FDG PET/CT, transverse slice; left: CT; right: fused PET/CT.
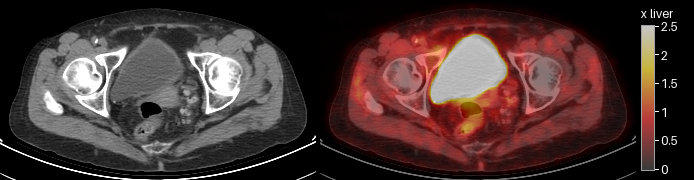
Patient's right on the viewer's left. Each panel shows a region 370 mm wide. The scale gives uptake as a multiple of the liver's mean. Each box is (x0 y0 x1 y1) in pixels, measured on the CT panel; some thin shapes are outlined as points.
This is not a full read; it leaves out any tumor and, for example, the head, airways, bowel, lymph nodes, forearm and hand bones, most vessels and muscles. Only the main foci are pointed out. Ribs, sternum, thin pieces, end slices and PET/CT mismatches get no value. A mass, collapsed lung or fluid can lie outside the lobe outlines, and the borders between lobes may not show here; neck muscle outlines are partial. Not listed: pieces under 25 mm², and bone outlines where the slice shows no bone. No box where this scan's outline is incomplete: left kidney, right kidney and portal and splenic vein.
The slice passes through the pelvis.
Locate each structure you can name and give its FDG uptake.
Outlined structures:
- Urinary bladder: (115 37 182 94); peak above 2.5 times the liver's mean, the top of the scale
- Left external iliac or femoral artery: (209 38 215 44)
- Right femoral artery: (91 37 97 42)
- Left external iliac or femoral vein: (199 41 209 51)
- Right femoral vein: (99 38 107 47)
- Left gluteus maximus: outline 274,98 279,99 280,110 272,123 188,152 178,151 180,145 195,135; mean uptake 0.5 times the liver's
- Right gluteus maximus: outline 34,108 53,117 79,120 103,129 135,148 141,157 133,159 85,140 41,128 32,118; mean uptake 0.6 times the liver's
- Left gluteus medius: (257 62 278 102)
- Right gluteus medius: (33 72 46 106)
- Left gluteus minimus: (243 55 263 98)
- Left iliopsoas: (211 35 245 54); mean uptake 0.7 times the liver's
- Right iliopsoas: (69 39 94 54); mean uptake 0.9 times the liver's
- Left hip bone around the acetabulum: (188 52 238 113); mean uptake 0.5 times the liver's
- Right hip bone around the acetabulum: outline 124,48 123,58 108,79 104,97 107,115 104,116 82,105 77,96 92,90 104,71 95,57; mean uptake 0.7 times the liver's
- Coccyx or lowest sacrum: (145 143 168 152)
- Left femur: (209 57 242 90); mean uptake 0.2 times the liver's
- Right femur: (63 57 101 94) and (44 92 60 113); mean uptake 0.4 times the liver's